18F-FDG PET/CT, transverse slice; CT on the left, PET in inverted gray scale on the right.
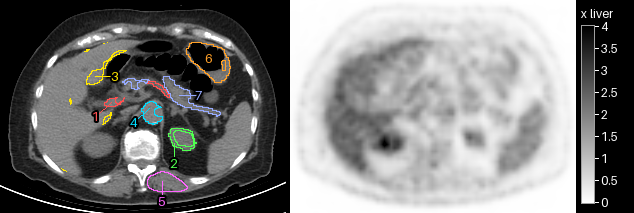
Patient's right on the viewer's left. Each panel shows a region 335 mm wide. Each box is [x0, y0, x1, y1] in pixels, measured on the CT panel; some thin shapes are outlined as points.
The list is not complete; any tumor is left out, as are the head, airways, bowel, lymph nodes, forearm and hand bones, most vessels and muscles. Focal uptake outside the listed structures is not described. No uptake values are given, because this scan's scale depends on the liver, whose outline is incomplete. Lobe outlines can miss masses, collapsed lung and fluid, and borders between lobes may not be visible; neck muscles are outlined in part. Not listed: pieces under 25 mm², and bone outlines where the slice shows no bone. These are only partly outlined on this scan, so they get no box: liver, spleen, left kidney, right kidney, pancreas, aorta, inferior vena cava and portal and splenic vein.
Abdominal level.
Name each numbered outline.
1: portal and splenic vein (part)
2: left kidney (part)
3: liver (part)
4: aorta (part)
5: left deep back muscles
6: stomach
7: pancreas (part)
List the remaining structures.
Left adrenal gland: [170, 103, 183, 115]
Right adrenal gland: [113, 117, 126, 124]
Right deep back muscles: [100, 174, 137, 193]
Vertebrae (parts of two levels): [126, 131, 157, 159] and outline 129,165 139,170 154,168 154,170 148,173 143,180 144,190 140,190 141,184 139,178 134,172 128,169
Right ribs: [47, 55, 56, 67] and [36, 85, 42, 97] and [32, 112, 35, 128] and [43, 154, 60, 171] and [93, 176, 109, 183]
Left ribs: [226, 42, 232, 47] and [245, 64, 252, 75] and [253, 89, 257, 100] and [251, 117, 256, 132] and [232, 152, 245, 166] and [190, 178, 208, 183]